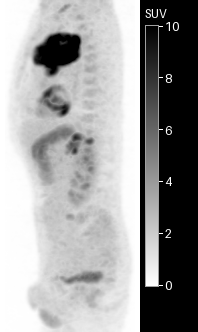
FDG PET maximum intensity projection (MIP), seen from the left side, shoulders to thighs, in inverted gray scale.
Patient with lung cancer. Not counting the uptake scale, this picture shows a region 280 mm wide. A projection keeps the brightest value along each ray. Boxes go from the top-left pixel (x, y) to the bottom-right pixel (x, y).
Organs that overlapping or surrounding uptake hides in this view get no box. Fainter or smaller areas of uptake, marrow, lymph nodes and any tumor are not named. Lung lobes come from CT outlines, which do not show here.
Heart, (24, 68) to (78, 123), peak over SUV 10, where the scale ends. Stomach (29, 122) to (79, 186): peak SUV 6.7 in this picture. The urinary bladder is at (53, 265) to (106, 290), peak SUV 6.4 in this picture. The kidney region is at (63, 139) to (100, 213), peak SUV 5.7 in this picture.
An area of increased uptake lies at the level of the chest, covering (31, 25) to (83, 74); peak over SUV 10, where the scale ends. Focal uptake at the level of the chest, at (70, 131) to (94, 145): peak SUV 8.6 in this picture. There is a focus of increased uptake at the level of the lower neck (peak SUV 4.6 in this picture), at (57, 3) to (71, 13). There is a focus of increased uptake at the level of the chest (peak SUV 3.1 in this picture), at (82, 41) to (86, 49).